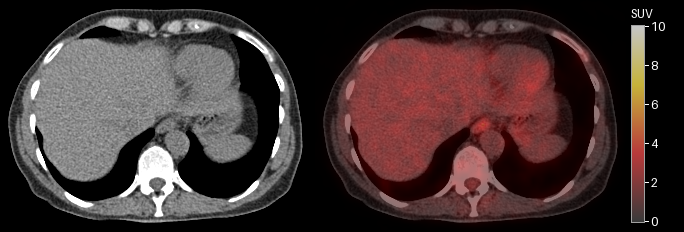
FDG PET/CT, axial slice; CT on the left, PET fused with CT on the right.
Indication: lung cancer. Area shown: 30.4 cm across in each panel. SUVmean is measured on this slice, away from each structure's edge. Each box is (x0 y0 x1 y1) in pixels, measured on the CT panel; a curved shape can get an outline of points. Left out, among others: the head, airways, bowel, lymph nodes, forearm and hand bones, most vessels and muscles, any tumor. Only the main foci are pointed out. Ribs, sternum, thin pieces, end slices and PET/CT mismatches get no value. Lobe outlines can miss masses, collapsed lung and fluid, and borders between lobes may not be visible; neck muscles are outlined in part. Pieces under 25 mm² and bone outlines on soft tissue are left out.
Lower chest and upper abdomen.
| Structure | Location | Uptake |
|---|---|---|
| liver | (37 39 181 181) | SUVmean 2.2 |
| left lower lobe | outline 263,74 272,74 278,85 278,127 261,173 244,190 233,195 209,196 192,189 179,173 179,163 191,144 186,133 195,137 202,156 212,165 233,165 245,159 259,141 262,116 257,97 243,87 243,80 | SUVmean 0.5, well below the liver |
| right lower lobe | outline 148,129 153,133 139,149 133,179 116,195 99,199 72,195 52,176 45,161 69,182 98,183 111,175 123,148 | SUVmean 0.6, well below the liver |
| right middle lobe | (85 26 110 35) | - |
| left upper lobe | (234 37 270 81) | SUVmean 0.4, well below the liver |
| spleen | (206 134 252 161) | SUVmean 1.6, below the liver |
| stomach | (194 97 242 145) | SUVmean 1.9, similar to the liver |
| myocardium | (196 51 235 101) | - |
| left ventricle | (214 59 227 76) | - |
| right ventricle | (172 45 215 79) | SUVmean 1.4, below the liver |
| aorta | (165 129 188 155) | SUVmean 1.6, below the liver |
| inferior vena cava | (126 119 151 135) | SUVmean 1.5, below the liver |
| left deep back muscles | (165 193 216 213) | SUVmean 1.1 |
| right deep back muscles | (109 196 155 213) | SUVmean 1.0 |
| vertebrae (parts of two levels) | (139 146 173 192) and (154 196 164 215) | - |
| right ribs | (45 43 62 61) and (31 80 39 98) and (31 114 34 132) and (37 148 45 168) and (120 176 139 196) and (65 191 90 205) | - |
| left ribs | (239 31 265 52) and (274 74 282 90) and (279 106 282 122) and (273 137 279 156) and (173 172 191 190) and (229 180 258 201) | - |